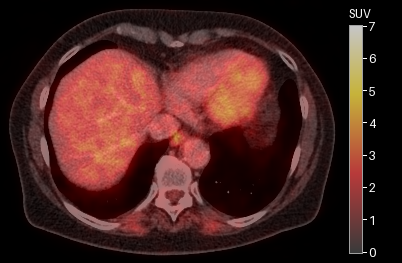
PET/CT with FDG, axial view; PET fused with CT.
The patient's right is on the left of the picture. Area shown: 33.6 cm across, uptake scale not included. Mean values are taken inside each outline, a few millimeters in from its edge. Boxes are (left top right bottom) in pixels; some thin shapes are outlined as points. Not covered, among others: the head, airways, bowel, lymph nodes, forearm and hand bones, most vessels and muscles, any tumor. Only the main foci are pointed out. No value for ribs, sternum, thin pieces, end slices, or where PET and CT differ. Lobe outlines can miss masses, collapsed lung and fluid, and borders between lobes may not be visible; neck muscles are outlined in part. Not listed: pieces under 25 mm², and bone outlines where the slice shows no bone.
Lower chest and upper abdomen.
| Structure | Location | Uptake |
|---|---|---|
| liver | (49 48 159 186) | SUVmean 2.6 |
| left lower lobe | (200 81 300 215) | SUVmean 0.4 |
| right lower lobe | outline 56,76 60,76 60,78 58,79 57,84 55,85 54,92 52,93 51,106 49,107 48,115 46,116 46,129 48,130 49,141 51,142 52,152 54,153 54,157 55,158 55,163 57,164 58,169 60,170 60,172 72,184 78,185 79,187 82,187 83,189 87,190 109,189 113,185 117,184 126,175 127,170 129,169 130,164 132,163 133,156 140,149 140,147 142,147 143,145 146,144 157,144 158,142 166,141 165,149 163,150 162,154 157,158 157,160 155,161 154,164 154,167 152,168 151,180 149,181 148,189 146,190 145,194 139,200 136,201 132,205 131,208 127,209 122,214 115,215 114,217 106,217 105,218 103,217 96,217 95,215 90,214 89,212 84,211 82,208 79,208 78,205 74,201 70,200 58,188 58,185 56,184 55,178 53,177 52,164 50,163 49,142 47,141 46,137 46,107 47,106 47,99 49,98 50,90 52,89 52,85 53,82 55,81 | SUVmean 0.7 |
| right middle lobe | outline 101,41 111,42 114,46 103,47 93,52 65,74 58,75 59,68 76,53 | - |
| myocardium | (198 56 271 129) | SUVmean 2.9 |
| right atrium | (163 84 185 114) | - |
| left ventricle | (221 67 260 109) | SUVmean 3.3 |
| right ventricle | (167 48 248 104) | SUVmean 1.8 |
| aorta | (183 139 209 167) | SUVmean 1.9 |
| inferior vena cava | (147 115 179 138) | SUVmean 2.1 |
| left deep back muscles | (180 210 222 232) | SUVmean 1.4 |
| right deep back muscles | (127 210 168 231) | SUVmean 1.1 |
| vertebrae (parts of two levels) | (158 156 189 180) and (170 185 186 189) and (156 189 168 201) and (181 193 189 201) and (155 201 191 220) | - |
| right ribs | (59 47 77 64) and (39 88 48 107) and (41 138 48 164) and (134 183 157 212) and outline 64,202 98,221 119,224 109,229 96,228 72,214 | - |
| left ribs | (280 52 297 71) and (301 96 306 118) and (290 147 299 174) and (192 183 202 204) and (227 212 263 226) | - |